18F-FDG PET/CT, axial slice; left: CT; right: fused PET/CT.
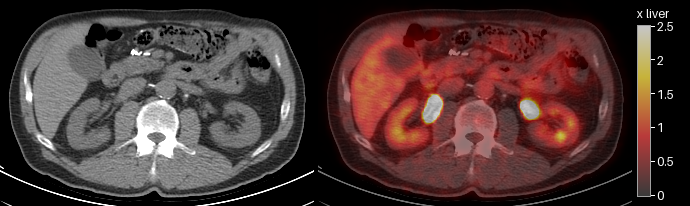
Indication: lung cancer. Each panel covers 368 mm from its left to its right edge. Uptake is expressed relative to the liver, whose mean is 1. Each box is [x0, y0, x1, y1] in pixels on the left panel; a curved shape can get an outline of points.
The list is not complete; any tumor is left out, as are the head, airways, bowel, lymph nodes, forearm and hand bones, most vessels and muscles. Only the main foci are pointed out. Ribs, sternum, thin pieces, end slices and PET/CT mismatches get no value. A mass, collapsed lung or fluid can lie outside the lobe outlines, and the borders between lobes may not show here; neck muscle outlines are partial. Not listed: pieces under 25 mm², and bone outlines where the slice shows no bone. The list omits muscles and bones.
The slice passes through the abdomen.
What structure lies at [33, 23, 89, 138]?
Liver, mean uptake on this slice 1.0 times the whole liver's mean.
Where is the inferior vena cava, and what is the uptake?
At [121, 77, 146, 94]; mean uptake 0.6 times the liver's.
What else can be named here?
Right kidney: [67, 98, 110, 148]; mean uptake 1.1 times the liver's
Pancreas: [120, 55, 161, 75]; mean uptake 0.7 times the liver's
Aorta: [156, 80, 175, 98]; mean uptake 0.8 times the liver's
Left kidney: [209, 103, 260, 146]; mean uptake 1.0 times the liver's
Gallbladder: [67, 45, 100, 79]; mean uptake 0.5 times the liver's
Increased uptake in or close to the left kidney lies at [202, 100, 220, 118]; peak above 2.5 times the liver's mean, the top of the scale.
There is also increased uptake at [105, 94, 124, 122] (peak above 2.5 times the liver's mean, the top of the scale).